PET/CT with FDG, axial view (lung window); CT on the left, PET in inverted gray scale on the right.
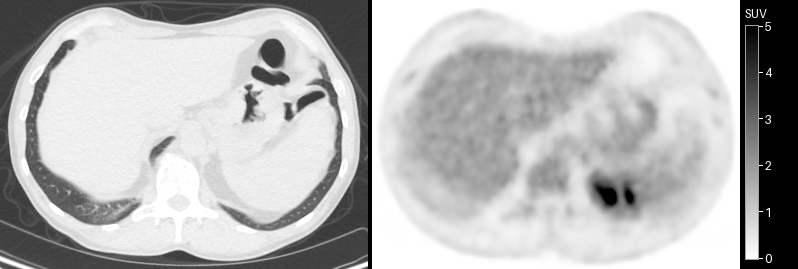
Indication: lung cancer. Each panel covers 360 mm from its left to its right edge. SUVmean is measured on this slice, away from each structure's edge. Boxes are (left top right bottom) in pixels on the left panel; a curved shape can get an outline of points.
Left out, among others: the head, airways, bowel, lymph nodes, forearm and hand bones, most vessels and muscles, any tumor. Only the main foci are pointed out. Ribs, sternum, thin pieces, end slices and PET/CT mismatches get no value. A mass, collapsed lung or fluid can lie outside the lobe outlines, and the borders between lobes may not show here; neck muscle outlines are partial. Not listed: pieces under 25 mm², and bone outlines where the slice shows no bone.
Lower chest and upper abdomen.
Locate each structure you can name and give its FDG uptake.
Outlined structures:
Liver: (38 36 251 193); SUVmean 1.7
Left lower lobe: outline 325,76 330,79 336,93 342,124 341,164 333,183 310,212 278,229 254,229 235,220 222,205 245,214 252,221 268,224 298,207 325,178 335,155 339,119 325,88 312,83
Right lower lobe: outline 66,40 73,40 73,47 48,73 47,86 37,108 37,153 40,163 51,173 67,180 94,201 121,201 134,197 139,204 114,223 85,223 60,209 41,189 26,161 26,117 35,82 and (149 136 173 161); SUVmean 0.9
Left upper lobe: (320 65 328 76)
Spleen: (222 108 331 210); SUVmean 1.4 away from the foci
Stomach: (200 79 282 161); SUVmean 1.3
Aorta: (180 131 205 155); SUVmean 1.4
Inferior vena cava: (146 114 161 126)
Left deep back muscles: (184 220 259 250); SUVmean 0.4
Right deep back muscles: (108 221 173 246); SUVmean 0.3
Vertebra: outline 168,158 179,158 194,168 198,176 198,202 217,216 202,216 199,220 185,216 178,240 173,217 161,217 156,223 152,215 137,220 132,217 135,211 157,199 157,174; SUVmean 1.7
Right ribs: (30 66 42 83) and (20 106 27 120) and (22 159 28 174) and (50 204 62 215) and (103 225 117 230)
Left ribs: (336 82 344 95) and (342 112 347 126) and (340 160 346 176) and (297 214 311 225) and (237 226 253 232)
Focal uptake over the spleen, at (223 184 244 205): peak above SUV 5, the top of the scale. There is a focus of increased uptake over the spleen (peak above SUV 5, the top of the scale), at (252 188 261 203).